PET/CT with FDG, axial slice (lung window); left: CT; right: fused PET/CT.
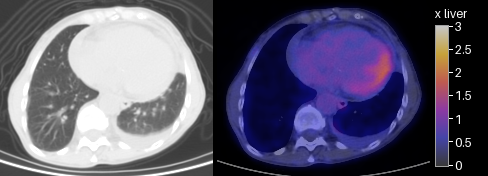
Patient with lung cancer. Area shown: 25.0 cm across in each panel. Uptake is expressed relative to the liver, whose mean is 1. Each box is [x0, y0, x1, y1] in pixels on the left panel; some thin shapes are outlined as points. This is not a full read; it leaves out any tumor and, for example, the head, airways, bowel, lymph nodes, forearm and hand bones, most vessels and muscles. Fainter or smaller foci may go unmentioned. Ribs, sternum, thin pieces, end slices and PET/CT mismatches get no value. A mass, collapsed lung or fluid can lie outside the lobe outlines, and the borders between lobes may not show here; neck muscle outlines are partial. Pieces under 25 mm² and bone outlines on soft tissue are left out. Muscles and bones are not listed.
The slice passes through the chest.
Left lower lobe, [117, 73, 185, 136], mean uptake 0.4 times the liver's. The right lower lobe is at [26, 73, 98, 151], mean uptake 0.3 times the liver's. The right middle lobe is at [32, 24, 88, 76], mean uptake 0.3 times the liver's. Myocardium: outline 152,39 160,40 169,48 173,62 172,71 159,92 149,97 140,97 132,93 130,88 149,89 161,79 166,68 163,50 158,46 150,46 137,54 121,57 115,64 114,60 128,47. Left atrium [102, 70, 129, 88]: mean uptake 0.8 times the liver's. Right atrium [70, 40, 110, 82]: mean uptake 0.8 times the liver's. The left ventricle is at [115, 47, 165, 89], mean uptake 0.9 times the liver's. Right ventricle [96, 25, 155, 61]: mean uptake 0.8 times the liver's. The aorta is at [99, 94, 120, 114], mean uptake 0.8 times the liver's.